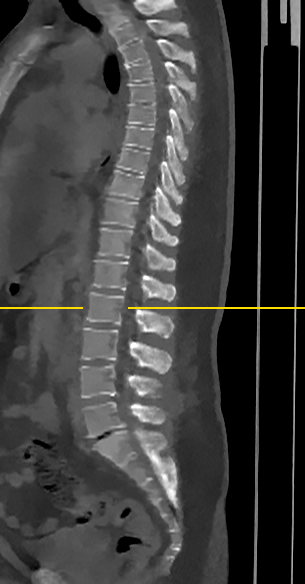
Sagittal CT along the spine; the yellow line, broken over the vertebra, marks the level of the next picture.
The line runs through the body of L2.
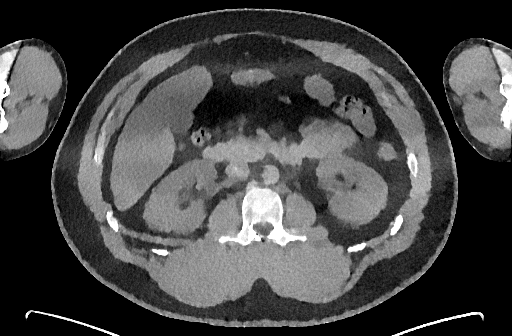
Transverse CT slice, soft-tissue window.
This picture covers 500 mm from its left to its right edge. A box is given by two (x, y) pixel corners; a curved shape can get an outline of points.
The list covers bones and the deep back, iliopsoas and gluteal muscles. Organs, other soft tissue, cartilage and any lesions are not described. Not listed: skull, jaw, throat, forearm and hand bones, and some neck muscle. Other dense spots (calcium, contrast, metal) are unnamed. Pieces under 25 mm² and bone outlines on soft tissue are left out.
L2 vertebra: (218, 188)-(306, 244). Left 10th rib at (408, 154)-(416, 174). The left 11th rib is at (391, 215)-(402, 234). The left 12th rib is at (348, 243)-(364, 251). The right 10th rib is at (95, 154)-(100, 164). Right 11th rib at (107, 212)-(117, 231). Right 12th rib: (152, 249)-(168, 254). Left deep back muscles: (269, 242)-(348, 299). Right deep back muscles: (155, 246)-(257, 302). Left psoas at (286, 195)-(313, 228). Right psoas at (211, 197)-(237, 230).